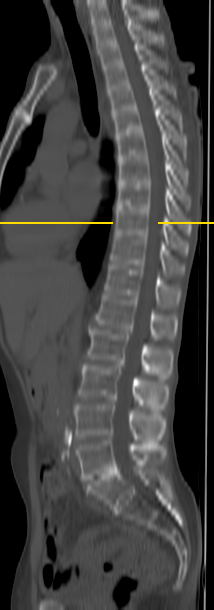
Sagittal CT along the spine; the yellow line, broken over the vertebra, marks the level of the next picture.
The line crosses the T10 vertebral body.
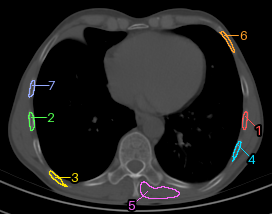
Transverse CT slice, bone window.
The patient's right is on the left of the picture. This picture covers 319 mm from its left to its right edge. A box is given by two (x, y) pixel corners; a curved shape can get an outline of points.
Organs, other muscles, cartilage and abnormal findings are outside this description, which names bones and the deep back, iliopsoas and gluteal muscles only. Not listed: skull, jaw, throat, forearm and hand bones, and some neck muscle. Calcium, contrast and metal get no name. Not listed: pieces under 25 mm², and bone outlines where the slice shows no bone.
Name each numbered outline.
1: left 7th rib
2: right 7th rib
3: right 9th rib
4: left 8th rib
5: left deep back muscles
6: left 5th rib
7: right 6th rib
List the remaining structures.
Part of T9: (133, 179)-(138, 195)
T10 vertebra: (109, 132)-(159, 185)
Left 6th rib: (241, 78)-(247, 96)
Left 9th rib: (199, 174)-(222, 191)
Left 10th rib: (159, 172)-(188, 187)
Right 5th rib: (39, 38)-(55, 62)
Right 8th rib: (34, 140)-(41, 161)
Right 10th rib: (85, 171)-(111, 185)
Sternum: (132, 24)-(142, 28)
Right deep back muscles: (97, 180)-(132, 197)